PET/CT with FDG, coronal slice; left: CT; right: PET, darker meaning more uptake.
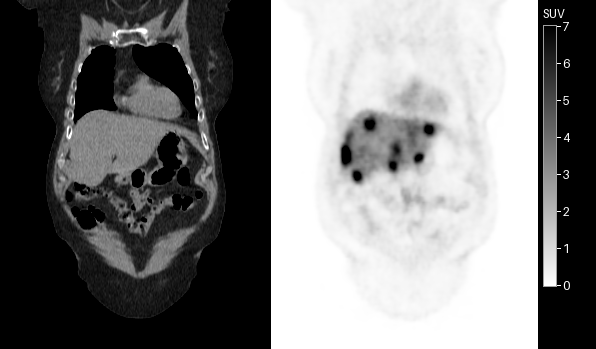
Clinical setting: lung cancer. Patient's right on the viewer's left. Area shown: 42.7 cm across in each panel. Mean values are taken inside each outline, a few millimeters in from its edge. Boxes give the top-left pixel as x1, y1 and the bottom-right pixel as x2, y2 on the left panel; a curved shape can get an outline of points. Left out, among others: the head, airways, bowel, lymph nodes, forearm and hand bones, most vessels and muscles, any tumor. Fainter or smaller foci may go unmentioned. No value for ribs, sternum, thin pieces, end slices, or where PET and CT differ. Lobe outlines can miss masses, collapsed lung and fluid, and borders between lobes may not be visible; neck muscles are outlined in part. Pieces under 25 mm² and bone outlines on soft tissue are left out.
The plane lies in the front part of the trunk.
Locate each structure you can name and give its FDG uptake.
| Structure | Location | Uptake |
|---|---|---|
| liver | x1=66 y1=109 x2=173 y2=187 | SUVmean 3.1 |
| right middle lobe | x1=74 y1=77 x2=114 y2=118 | SUVmean 0.4, well below the liver |
| left upper lobe | x1=132 y1=44 x2=196 y2=113 | SUVmean 0.5, well below the liver |
| right upper lobe | x1=79 y1=46 x2=114 y2=76 | SUVmean 0.4, well below the liver |
| stomach | x1=115 y1=130 x2=187 y2=187 | SUVmean 0.7; within 1 cm of its outline or inside it: peak above SUV 7, the top of the scale |
| myocardium | outline 158,86 172,89 178,96 181,107 178,117 163,118 151,108 149,95 152,89 | - |
| right atrium | x1=115 y1=98 x2=121 y2=102 | - |
| left ventricle | x1=155 y1=91 x2=177 y2=115 | SUVmean 1.8, below the liver |
| right ventricle | x1=123 y1=77 x2=159 y2=118 | SUVmean 2.0, below the liver |
| sternum | x1=115 y1=28 x2=147 y2=45 | - |
| right ribs | x1=88 y1=47 x2=93 y2=53 and x1=78 y1=65 x2=81 y2=71 and x1=71 y1=81 x2=75 y2=90 and x1=70 y1=96 x2=74 y2=104 and x1=67 y1=110 x2=72 y2=118 and x1=66 y1=126 x2=70 y2=139 | - |
| left ribs | x1=173 y1=46 x2=179 y2=52 and x1=186 y1=67 x2=189 y2=73 and x1=195 y1=96 x2=200 y2=106 and x1=198 y1=110 x2=203 y2=122 and x1=202 y1=133 x2=207 y2=148 | - |
There is also increased uptake at x1=70 y1=133 x2=81 y2=166, x1=117 y1=142 x2=129 y2=167, x1=92 y1=116 x2=104 y2=131, x1=81 y1=170 x2=90 y2=181, x1=142 y1=153 x2=149 y2=162 and x1=152 y1=123 x2=159 y2=132 (brightest of these: peak above SUV 7, the top of the scale).